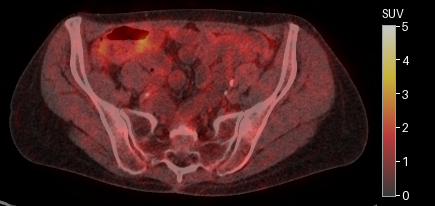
FDG PET/CT, axial slice; PET fused with CT.
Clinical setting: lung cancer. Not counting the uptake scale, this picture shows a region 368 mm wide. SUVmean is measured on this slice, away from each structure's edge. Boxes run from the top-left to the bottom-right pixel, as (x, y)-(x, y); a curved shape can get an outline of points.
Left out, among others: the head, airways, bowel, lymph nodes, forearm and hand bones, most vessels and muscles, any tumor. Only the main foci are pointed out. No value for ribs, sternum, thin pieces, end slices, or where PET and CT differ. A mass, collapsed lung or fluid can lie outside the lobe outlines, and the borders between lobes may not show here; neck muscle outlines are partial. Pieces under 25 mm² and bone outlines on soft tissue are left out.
Pelvis.
| Structure | Location | Uptake |
|---|---|---|
| left iliac artery | (229, 79)-(234, 86) | - |
| right iliac artery | (144, 73)-(147, 81) | - |
| left iliac vein | (229, 90)-(240, 103) | - |
| left deep back muscles | (188, 173)-(208, 183) | - |
| right deep back muscles | (149, 165)-(174, 183) | SUVmean 0.7 |
| left gluteus maximus | outline (305, 125) (314, 127) (310, 140) (267, 167) (241, 175) (241, 171) (261, 151) | SUVmean 0.6 |
| right gluteus maximus | outline (67, 128) (79, 131) (99, 145) (113, 159) (117, 170) (107, 169) (74, 143) (67, 136) | SUVmean 0.6 |
| left gluteus medius | outline (312, 45) (319, 48) (327, 64) (330, 101) (324, 109) (258, 146) (261, 133) (272, 116) (308, 84) | SUVmean 0.8 |
| right gluteus medius | outline (49, 57) (63, 81) (96, 114) (108, 136) (108, 143) (101, 144) (46, 103) (41, 93) (41, 70) | SUVmean 0.7 |
| left gluteus minimus | (281, 36)-(310, 100) | SUVmean 0.8 |
| right gluteus minimus | (60, 34)-(80, 92) | - |
| left iliopsoas | (234, 37)-(287, 103) | SUVmean 0.9 |
| right iliopsoas | (84, 59)-(143, 103) | SUVmean 0.8 |
| left ilium | outline (291, 24) (297, 25) (293, 81) (271, 108) (247, 161) (233, 172) (220, 175) (237, 143) (240, 114) (270, 96) (280, 80) | SUVmean 1.0 |
| right ilium | outline (75, 16) (80, 17) (83, 69) (88, 83) (104, 101) (122, 110) (120, 116) (127, 125) (128, 144) (139, 159) (136, 166) (140, 172) (131, 173) (118, 164) (100, 113) (72, 72) (71, 34) (64, 22) | SUVmean 0.9 |
| sacrum | (123, 110)-(240, 181) | SUVmean 0.9 |